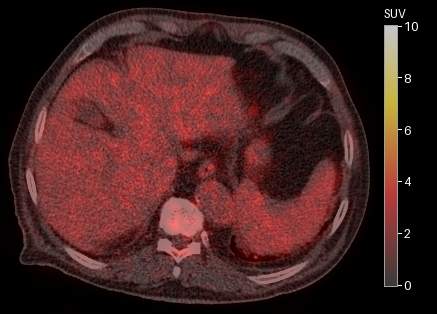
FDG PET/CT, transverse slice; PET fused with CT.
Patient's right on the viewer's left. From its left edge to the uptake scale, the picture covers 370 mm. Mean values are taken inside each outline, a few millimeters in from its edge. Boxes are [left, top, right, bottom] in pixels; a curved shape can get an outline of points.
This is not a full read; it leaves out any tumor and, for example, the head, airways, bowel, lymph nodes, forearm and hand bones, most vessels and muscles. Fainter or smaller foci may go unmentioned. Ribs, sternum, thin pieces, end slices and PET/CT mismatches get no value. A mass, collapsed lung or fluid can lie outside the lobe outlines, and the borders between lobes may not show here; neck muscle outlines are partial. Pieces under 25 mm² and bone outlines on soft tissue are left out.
Abdomen.
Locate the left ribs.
At [320, 79, 330, 86] and [345, 133, 351, 168] and [329, 201, 347, 235] and [201, 232, 206, 243] and outline 300,264 304,265 293,274 273,282 255,282 248,277 270,275.
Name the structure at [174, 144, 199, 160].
Inferior vena cava.
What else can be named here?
Spleen: [237, 159, 334, 252]; SUVmean about 2.5
Liver: [35, 46, 247, 245]; SUVmean about 2.3
Stomach: [246, 139, 268, 168]; SUVmean about 1.9
Vertebrae (parts of two levels): [160, 198, 202, 235] and [157, 243, 199, 260] and [174, 266, 179, 275]
Aorta: [195, 181, 233, 226]; SUVmean about 2.0
Gallbladder: [71, 99, 102, 125]; SUVmean about 1.5
Left deep back muscles: [183, 258, 237, 289]; SUVmean about 0.7
Right ribs: [75, 44, 90, 62] and [35, 110, 45, 142] and [26, 170, 36, 205] and [68, 249, 107, 268]
Right deep back muscles: [121, 255, 171, 280]; SUVmean about 0.8